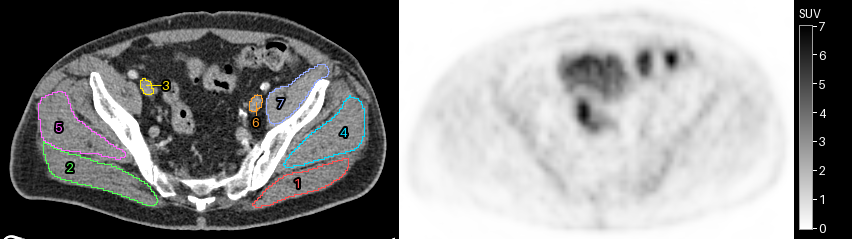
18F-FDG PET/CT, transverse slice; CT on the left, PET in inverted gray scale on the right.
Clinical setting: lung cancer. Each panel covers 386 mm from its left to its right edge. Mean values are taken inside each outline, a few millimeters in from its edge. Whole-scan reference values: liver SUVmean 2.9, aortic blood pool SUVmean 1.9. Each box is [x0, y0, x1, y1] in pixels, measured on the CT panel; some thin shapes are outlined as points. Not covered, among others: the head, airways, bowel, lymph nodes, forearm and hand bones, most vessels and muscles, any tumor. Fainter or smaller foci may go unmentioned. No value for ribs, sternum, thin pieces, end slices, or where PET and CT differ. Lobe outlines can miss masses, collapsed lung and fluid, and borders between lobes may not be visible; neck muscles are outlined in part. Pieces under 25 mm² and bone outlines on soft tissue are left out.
Pelvic level.
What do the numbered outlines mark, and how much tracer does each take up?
1: left gluteus maximus, SUVmean 0.6
2: right gluteus maximus, SUVmean 0.6
3: right iliac vein
4: left gluteus medius, SUVmean 0.9
5: right gluteus medius, SUVmean 0.8
6: left iliac vein
7: left iliopsoas, SUVmean 0.8
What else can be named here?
Left iliac artery: [260, 81, 270, 91]
Right iliac artery: [128, 71, 137, 77]
Left gluteus minimus: outline 331,86 341,86 348,96 324,122 299,136 300,129 319,113; SUVmean 0.8
Right gluteus minimus: outline 72,81 82,81 87,86 91,105 110,126 113,137 101,133 77,110 71,94; SUVmean 0.8
Right iliopsoas: [78, 58, 139, 111]; SUVmean 0.9
Left ilium: outline 319,80 328,83 318,113 294,132 268,179 261,187 252,190 252,174 262,154 260,146 266,134 305,102; SUVmean 1.6
Right ilium: outline 92,72 99,75 107,93 136,121 151,161 151,179 143,176 134,155 95,108; SUVmean 1.6
Sacrum: outline 255,146 259,148 259,154 253,161 250,190 231,199 228,188 218,185 211,189 214,199 198,210 188,197 191,188 182,180 213,178 221,181 233,177 and [152, 166, 174, 196]; SUVmean 1.4
Further areas of uptake in the abdomen or pelvis: [166, 56, 216, 90], [179, 101, 192, 124], [239, 52, 250, 73] and [266, 52, 277, 66]; brightest of these: peak above SUV 7, the top of the scale.